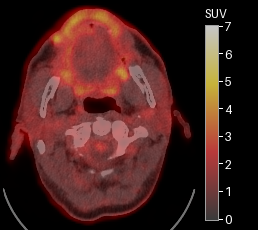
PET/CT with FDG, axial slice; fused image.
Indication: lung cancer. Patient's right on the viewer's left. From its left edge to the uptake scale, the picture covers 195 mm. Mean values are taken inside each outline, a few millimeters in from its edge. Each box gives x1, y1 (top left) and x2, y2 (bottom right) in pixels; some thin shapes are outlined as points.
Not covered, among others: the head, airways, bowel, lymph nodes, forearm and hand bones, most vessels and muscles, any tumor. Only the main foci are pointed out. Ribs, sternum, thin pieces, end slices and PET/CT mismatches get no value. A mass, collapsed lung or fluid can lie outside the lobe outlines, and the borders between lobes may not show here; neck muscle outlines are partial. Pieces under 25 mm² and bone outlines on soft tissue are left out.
Level of the upper cervical spine.
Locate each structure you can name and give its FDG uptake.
Cervical vertebrae (parts of two levels): x1=112 y1=121 x2=146 y2=154 and x1=93 y1=121 x2=109 y2=134 and x1=67 y1=122 x2=90 y2=146; SUVmean about 1.2
A focus of increased uptake lies at the level of the upper neck, over 4 cm in front of the spine, at x1=63 y1=12 x2=85 y2=35; peak SUV 4.3 in this picture. There is a focus of increased uptake at the level of the upper neck, over 4 cm in front of the spine, near the midline (peak SUV 4.1 in this picture), at x1=91 y1=11 x2=117 y2=34. A focus of increased uptake lies at the level of the upper neck, over 4 cm in front of the spine, at x1=117 y1=68 x2=126 y2=78; peak SUV 4.1 in this picture. Focal uptake at the level of the upper neck, over 4 cm in front of the spine, right of the midline, at x1=62 y1=71 x2=69 y2=78: peak SUV 3.7 in this picture.